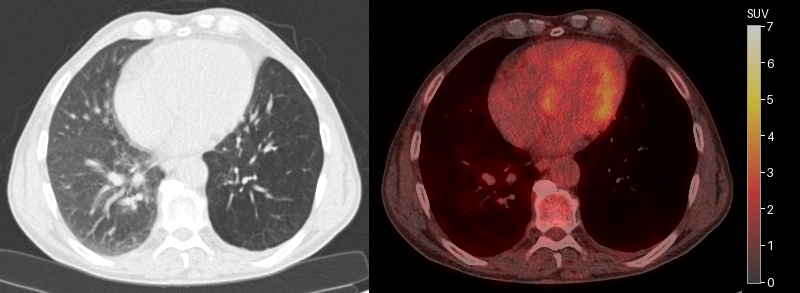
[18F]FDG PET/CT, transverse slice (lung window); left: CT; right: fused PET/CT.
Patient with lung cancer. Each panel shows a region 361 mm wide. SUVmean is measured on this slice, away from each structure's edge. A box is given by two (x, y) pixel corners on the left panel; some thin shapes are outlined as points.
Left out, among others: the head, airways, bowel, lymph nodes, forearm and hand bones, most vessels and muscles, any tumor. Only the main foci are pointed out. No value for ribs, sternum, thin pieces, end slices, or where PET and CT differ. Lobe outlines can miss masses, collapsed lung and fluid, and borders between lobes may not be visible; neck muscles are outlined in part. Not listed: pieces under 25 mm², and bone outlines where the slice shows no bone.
Thoracic level.
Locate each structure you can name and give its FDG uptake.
Left lower lobe (203, 66)-(322, 251): SUVmean about 0.3. The right lower lobe is at (46, 140)-(165, 256), SUVmean about 0.8. Right middle lobe, (47, 38)-(151, 151), SUVmean about 0.5. Left upper lobe at (260, 57)-(285, 68). Myocardium, outline (227, 46) (239, 48) (250, 58) (254, 74) (253, 93) (242, 116) (234, 124) (215, 130) (215, 126) (234, 110) (243, 94) (246, 72) (240, 57) (226, 54) (215, 61) (186, 97) (182, 113) (177, 107) (177, 95) (204, 58), SUVmean about 2.4. Left atrium, (167, 115)-(213, 151), SUVmean about 1.9. The right atrium is at (117, 74)-(176, 145), SUVmean about 1.8. Left ventricle, (183, 55)-(245, 127), SUVmean about 2.6. The right ventricle is at (146, 40)-(226, 101), SUVmean about 2.1. Aorta, (177, 157)-(206, 187), SUVmean about 1.6. The left deep back muscles are at (191, 251)-(233, 273), SUVmean about 0.9. Right deep back muscles, (135, 249)-(180, 271), SUVmean about 0.9. The sternum is at (178, 27)-(189, 35). Vertebrae (parts of two levels) (152, 180)-(213, 258) and (181, 252)-(186, 264): SUVmean about 2.2. Right ribs at (50, 74)-(69, 104) and (38, 132)-(46, 159) and (44, 185)-(56, 216) and outline (70, 242) (79, 243) (101, 259) (110, 260) (114, 264) (95, 264) (81, 255). The left ribs are at (295, 72)-(316, 99) and (320, 125)-(330, 151) and (315, 175)-(325, 207) and outline (300, 234) (302, 236) (300, 241) (287, 255) (273, 264) (252, 264) (273, 256).